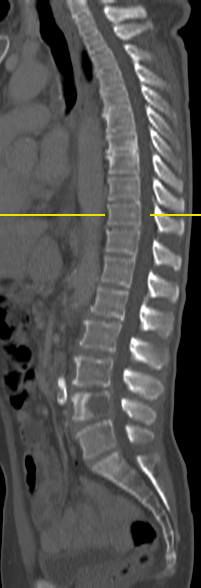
The yellow line on this side view shows where the following axial slice lies.
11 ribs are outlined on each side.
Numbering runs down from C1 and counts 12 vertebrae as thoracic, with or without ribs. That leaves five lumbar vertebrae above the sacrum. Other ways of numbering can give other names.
The line runs through the body of T10.
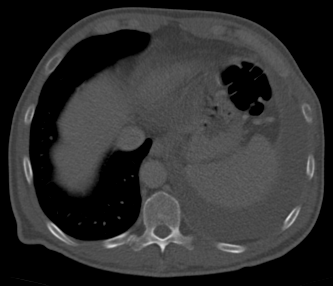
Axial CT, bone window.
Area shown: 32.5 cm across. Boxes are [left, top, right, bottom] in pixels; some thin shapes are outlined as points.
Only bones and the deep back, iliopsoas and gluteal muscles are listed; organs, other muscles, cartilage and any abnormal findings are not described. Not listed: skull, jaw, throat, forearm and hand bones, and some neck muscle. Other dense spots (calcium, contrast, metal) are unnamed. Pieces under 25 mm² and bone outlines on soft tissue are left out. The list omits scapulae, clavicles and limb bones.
T10 at [130, 192, 192, 251]. The left rib 7 is at [302, 104, 311, 121]. Left rib 8: [307, 156, 314, 178]. Left rib 9 at [282, 207, 298, 229]. The left rib 10 is at [215, 242, 244, 252]. The right rib 6 is at [45, 56, 60, 74]. Right rib 7: [24, 105, 34, 124]. The right rib 8 is at [24, 158, 32, 183]. Right rib 9: [47, 222, 77, 245]. The right rib 10 is at [104, 232, 134, 248]. Left paraspinal muscles at [167, 246, 218, 266]. Right paraspinal muscles at [112, 247, 157, 266].